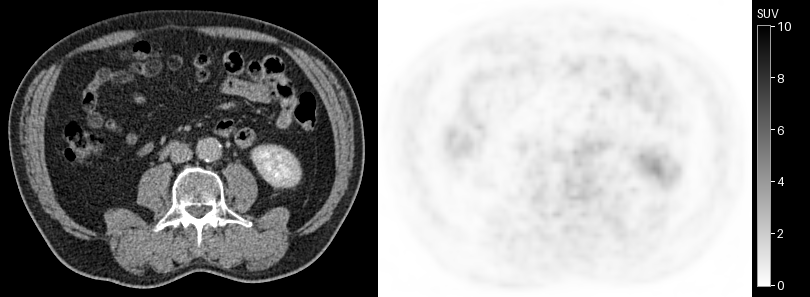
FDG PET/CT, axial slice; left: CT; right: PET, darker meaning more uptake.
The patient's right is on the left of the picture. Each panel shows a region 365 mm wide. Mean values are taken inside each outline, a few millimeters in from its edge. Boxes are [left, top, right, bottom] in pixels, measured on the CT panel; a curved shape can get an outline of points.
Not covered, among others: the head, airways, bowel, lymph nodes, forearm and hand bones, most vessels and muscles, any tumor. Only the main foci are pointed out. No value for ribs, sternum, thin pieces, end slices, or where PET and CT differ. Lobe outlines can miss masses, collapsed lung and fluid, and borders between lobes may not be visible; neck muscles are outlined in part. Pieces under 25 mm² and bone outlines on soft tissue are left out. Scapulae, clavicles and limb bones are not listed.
Abdominal level.
[{"structure": "left kidney", "location": "[251, 144, 301, 186]", "uptake": "SUVmean 2.3"}, {"structure": "aorta", "location": "[196, 138, 221, 161]", "uptake": "SUVmean 2.0"}, {"structure": "inferior vena cava", "location": "[170, 144, 192, 163]", "uptake": "SUVmean 1.4"}, {"structure": "left deep back muscles", "location": "[205, 225, 283, 266]", "uptake": "SUVmean 0.7"}, {"structure": "right deep back muscles", "location": "[119, 230, 193, 269]", "uptake": "SUVmean 0.8"}, {"structure": "left psoas", "location": "[225, 164, 255, 211]", "uptake": "SUVmean 0.9"}, {"structure": "right psoas", "location": "[139, 165, 170, 211]", "uptake": "SUVmean 1.1"}, {"structure": "vertebra", "location": "[156, 168, 250, 241]", "uptake": "SUVmean 1.6"}]